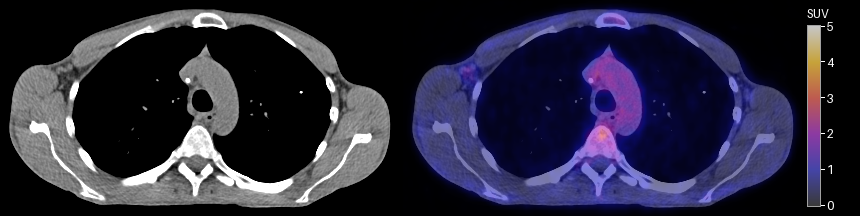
18F-FDG PET/CT, transverse slice; CT on the left, PET fused with CT on the right.
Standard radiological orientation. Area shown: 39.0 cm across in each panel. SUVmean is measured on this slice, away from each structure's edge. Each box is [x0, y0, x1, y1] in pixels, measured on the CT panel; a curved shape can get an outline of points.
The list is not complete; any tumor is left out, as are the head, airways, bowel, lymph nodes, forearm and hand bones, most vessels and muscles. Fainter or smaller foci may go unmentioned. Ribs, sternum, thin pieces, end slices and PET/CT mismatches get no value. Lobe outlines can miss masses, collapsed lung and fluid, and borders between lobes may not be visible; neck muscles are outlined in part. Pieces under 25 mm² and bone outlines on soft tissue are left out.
The slice passes through the chest.
The left lower lobe is at [213, 135, 300, 182], SUVmean 0.4. Left upper lobe [207, 26, 329, 166]: SUVmean 0.4. Right upper lobe, [73, 27, 205, 176], SUVmean 0.4. Aorta, [199, 61, 238, 134], SUVmean 1.7. Left deep back muscles [201, 180, 234, 199]: SUVmean 0.7. The right deep back muscles are at [158, 177, 191, 197], SUVmean 0.7. Left scapula: outline 356,134 370,134 370,139 367,142 355,144 341,166 332,175 316,184 310,190 306,201 298,201 308,189 341,162. Right scapula: outline 32,122 46,124 55,154 81,181 103,198 82,193 79,181 53,155 48,137 43,132 33,132 30,129. Sternum at [193, 13, 226, 28]. The vertebrae (parts of two levels) are at [179, 126, 215, 157] and [178, 163, 194, 174] and [201, 164, 212, 174] and [179, 171, 208, 194] and [218, 177, 232, 185], SUVmean 2.0. Right ribs: [116, 26, 151, 46] and [70, 83, 77, 99] and [67, 118, 74, 136] and [79, 149, 95, 171] and outline 176,150 179,151 179,158 152,182 149,180 137,183 126,182 129,178 163,164. Left ribs: [276, 32, 295, 46] and [326, 78, 334, 91] and [330, 107, 337, 122] and [313, 141, 325, 160] and outline 216,154 230,169 258,183 291,182 278,191 239,186 214,163.